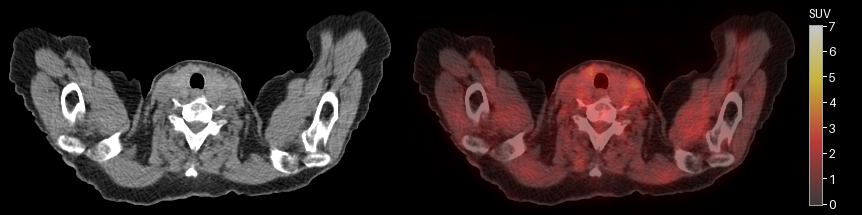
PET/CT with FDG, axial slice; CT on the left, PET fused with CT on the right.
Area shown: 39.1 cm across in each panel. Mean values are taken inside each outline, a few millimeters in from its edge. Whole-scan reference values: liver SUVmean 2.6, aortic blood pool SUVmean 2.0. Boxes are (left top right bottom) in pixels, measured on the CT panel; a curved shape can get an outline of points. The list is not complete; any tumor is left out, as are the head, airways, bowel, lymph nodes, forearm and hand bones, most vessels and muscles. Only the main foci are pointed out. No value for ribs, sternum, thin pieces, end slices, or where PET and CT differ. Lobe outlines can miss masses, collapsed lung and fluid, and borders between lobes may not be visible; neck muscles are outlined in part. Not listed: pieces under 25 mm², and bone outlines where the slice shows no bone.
The slice passes through the lower neck.
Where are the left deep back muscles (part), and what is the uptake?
At (200 143 223 170); SUVmean 1.2.
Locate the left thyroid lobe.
At (204 75 216 94).
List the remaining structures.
Right humerus: (61 82 84 123); SUVmean 0.7
Right clavicle: (94 133 120 158); SUVmean 0.9
Right deep back muscles (part): (160 135 184 165); SUVmean 1.4
Left humerus: (302 90 337 152); SUVmean 0.6
Left scapula: (306 150 329 166); SUVmean 0.7
Left clavicle: (270 150 293 171); SUVmean 0.6
Right scapula: (58 134 82 153); SUVmean 0.7
Right thyroid lobe: (177 73 190 96)
Vertebrae (parts of three levels): (173 97 212 119) and (184 112 190 121) and outline 208,114 210,122 226,122 219,126 216,133 208,133 196,150 190,147 187,135 176,128 168,117 175,115 181,118 193,134 198,134 210,122 204,121 and (187 169 196 174); SUVmean 1.8